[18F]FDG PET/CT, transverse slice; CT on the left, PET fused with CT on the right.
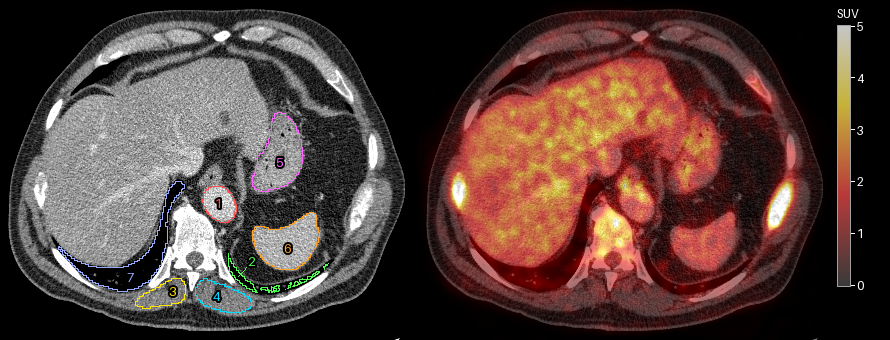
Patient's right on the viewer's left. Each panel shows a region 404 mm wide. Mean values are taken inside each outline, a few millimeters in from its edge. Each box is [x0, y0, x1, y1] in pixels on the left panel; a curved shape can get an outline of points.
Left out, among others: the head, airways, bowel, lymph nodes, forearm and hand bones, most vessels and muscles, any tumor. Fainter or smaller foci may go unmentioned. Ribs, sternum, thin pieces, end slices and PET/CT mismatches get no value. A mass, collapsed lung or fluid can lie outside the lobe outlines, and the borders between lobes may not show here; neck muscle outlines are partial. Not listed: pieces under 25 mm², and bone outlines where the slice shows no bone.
Level of the lung bases and upper abdomen.
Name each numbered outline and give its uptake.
1: aorta, SUVmean about 2.1
2: left lower lobe
3: right deep back muscles, SUVmean about 0.7
4: left deep back muscles, SUVmean about 0.6
5: stomach, SUVmean about 2.1
6: spleen, SUVmean about 1.8
7: right lower lobe, SUVmean about 1.1
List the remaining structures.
Liver: [45, 58, 270, 265]; SUVmean about 2.4
Right middle lobe: outline 120,58 124,58 118,61 104,77 80,86 95,70 107,66
Inferior vena cava: [171, 153, 202, 175]; SUVmean about 1.8
Vertebrae (parts of two levels): [173, 209, 215, 268] and [186, 272, 199, 288]; SUVmean about 3.1
Right ribs: [97, 55, 107, 65] and [46, 101, 61, 128] and [34, 173, 45, 206] and outline 170,248 174,257 167,276 156,285 149,286 and [54, 250, 96, 288]
Left ribs: [328, 70, 353, 100] and [369, 136, 376, 168] and [351, 199, 365, 229] and [215, 250, 233, 282] and outline 323,273 325,275 321,282 308,291 279,302 271,300 280,296 284,298
There is a focus of increased uptake at the edge of a left rib (peak over SUV 5, where the scale ends), at [350, 185, 372, 225]. There is a focus of increased uptake in a right rib (peak over SUV 5, where the scale ends), at [35, 179, 46, 204].